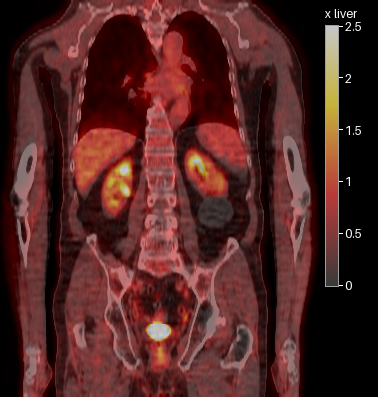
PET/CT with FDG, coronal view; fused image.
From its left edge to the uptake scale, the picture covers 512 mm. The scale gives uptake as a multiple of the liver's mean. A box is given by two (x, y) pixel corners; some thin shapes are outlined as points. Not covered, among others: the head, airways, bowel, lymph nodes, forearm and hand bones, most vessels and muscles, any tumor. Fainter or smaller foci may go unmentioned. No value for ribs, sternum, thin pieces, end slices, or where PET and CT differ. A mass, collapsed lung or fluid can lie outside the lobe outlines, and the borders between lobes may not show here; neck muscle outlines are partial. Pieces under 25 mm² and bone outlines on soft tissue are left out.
The plane lies in the back part of the trunk.
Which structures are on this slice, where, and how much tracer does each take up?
Left kidney (185, 150)-(229, 205): about 1.1 x liver. Right kidney, (102, 163)-(132, 218), about 1.4 x liver. Liver, (75, 128)-(134, 196), here 1.0 times the whole liver's mean. Lower lobe of the left lung, (182, 72)-(237, 127), about 0.4 x liver. The lower lobe of the right lung is at (78, 50)-(155, 137) and (136, 91)-(139, 93), about 0.4 x liver. The middle lobe of the right lung is at (84, 81)-(114, 99). Upper lobe of the left lung, (168, 13)-(229, 87), about 0.3 x liver. The upper lobe of the right lung is at (86, 16)-(150, 83), about 0.3 x liver. Spleen (196, 122)-(246, 177): about 0.8 x liver. Left atrium at (165, 81)-(170, 90). Aorta (163, 31)-(182, 65) and (169, 97)-(187, 127): about 0.8 x liver. Pulmonary artery at (182, 56)-(194, 68). Left paraspinal muscles (162, 0)-(178, 8): about 0.6 x liver. Right paraspinal muscles (135, 0)-(151, 8): about 0.6 x liver. Right gluteus maximus: (83, 359)-(91, 377). The left gluteus medius is at (222, 250)-(255, 324), about 0.4 x liver. The right gluteus medius is at (68, 247)-(99, 318), about 0.4 x liver. Left gluteus minimus at (214, 275)-(233, 321). Right gluteus minimus: (100, 278)-(105, 302). The left psoas muscle is at (177, 175)-(197, 255), about 0.3 x liver. Left iliacus muscle: (205, 259)-(217, 265). Right psoas muscle, (122, 175)-(144, 255), about 0.4 x liver. Right iliopsoas muscle at (105, 256)-(118, 265). Left iliac bone, acetabulum and ischium outline (229, 238) (234, 238) (238, 244) (238, 249) (227, 259) (227, 262) (223, 262) (219, 266) (214, 275) (214, 302) (216, 303) (216, 308) (219, 309) (219, 315) (223, 316) (225, 321) (215, 328) (211, 337) (205, 340) (200, 349) (197, 350) (192, 362) (189, 363) (189, 368) (181, 371) (177, 365) (178, 359) (186, 349) (190, 328) (198, 305) (198, 297) (191, 287) (195, 269) (211, 269) (212, 266) (220, 263) (223, 256) (226, 255): about 0.3 x liver. The right iliac bone and ischium are at outline (90, 234) (94, 234) (96, 249) (106, 265) (112, 266) (113, 269) (122, 269) (123, 277) (126, 281) (126, 290) (123, 291) (120, 297) (120, 305) (127, 325) (131, 349) (138, 359) (136, 368) (127, 368) (122, 359) (116, 355) (114, 334) (106, 324) (104, 315) (108, 302) (107, 275) (103, 266) (100, 265) (92, 252) (91, 247) (86, 243) (86, 238) (89, 238), about 0.4 x liver. Sacrum (138, 253)-(193, 283) and (123, 269)-(132, 283): about 0.7 x liver. Left femur (221, 325)-(252, 371) and (216, 325)-(221, 330): about 0.1 x liver. Right femur at (73, 322)-(85, 349). Left humerus, (283, 134)-(309, 208), about 0.2 x liver. Right humerus, (15, 144)-(36, 212), about 0.2 x liver. Left scapula at outline (237, 0) (243, 0) (245, 5) (244, 8) (240, 9) (240, 12) (235, 13) (233, 21) (238, 25) (240, 40) (247, 41) (247, 49) (240, 49) (236, 25) (229, 21) (227, 15) (220, 15) (219, 12) (204, 12) (200, 5) (202, 3) (203, 6) (208, 6) (209, 9) (220, 9) (221, 13) (233, 13) (234, 9) (239, 5). The right scapula is at outline (86, 0) (90, 0) (88, 5) (93, 6) (94, 9) (105, 9) (106, 6) (111, 6) (110, 12) (98, 12) (97, 15) (93, 16) (90, 24) (87, 24) (84, 30) (81, 31) (76, 58) (70, 58) (70, 47) (76, 46) (79, 31) (91, 18) (89, 9) (81, 8) (81, 3) (85, 3). Vertebrae (parts of 12 levels), (152, 0)-(161, 12) and (133, 6)-(151, 18) and outline (166, 9) (175, 9) (175, 12) (171, 12) (167, 18) (163, 19) (164, 27) (146, 27) (146, 22) (160, 22) (160, 13) (165, 13) and (147, 28)-(162, 43) and (151, 41)-(159, 46) and (148, 103)-(164, 115) and (146, 116)-(170, 130) and (145, 138)-(173, 149) and (145, 153)-(174, 171) and (146, 172)-(174, 190) and (147, 194)-(175, 212) and (145, 216)-(176, 237) and (141, 234)-(177, 255), about 0.6 x liver. Right ribs: outline (127, 6) (130, 6) (131, 9) (135, 9) (134, 15) (128, 15) (127, 12) (124, 12) (123, 15) (112, 15) (111, 18) (107, 18) (106, 21) (104, 21) (104, 19) (106, 19) (110, 13) (115, 13) (116, 9) (126, 9) and (89, 38)-(94, 46) and (83, 59)-(87, 68) and (81, 78)-(85, 87) and (79, 94)-(82, 102) and (77, 109)-(80, 121) and (73, 134)-(77, 143) and (70, 163)-(73, 171) and (74, 194)-(77, 199). Left ribs at (170, 9)-(184, 18) and (207, 19)-(216, 27) and (223, 41)-(228, 49) and (228, 59)-(233, 68) and (229, 72)-(233, 80) and (231, 88)-(236, 96) and (234, 106)-(238, 118) and (239, 128)-(244, 140) and (248, 156)-(250, 165) and (246, 194)-(249, 199).
On PET there is increased uptake at (191, 156)-(203, 171), in or next to the left kidney (peak above the display maximum of 2.5 x liver). On PET there is increased uptake at (119, 166)-(128, 174) and (121, 184)-(129, 193), in or next to the right kidney (brightest of these: peak above the display maximum of 2.5 x liver).
There is also increased uptake at (147, 322)-(170, 340) (peak above the display maximum of 2.5 x liver).